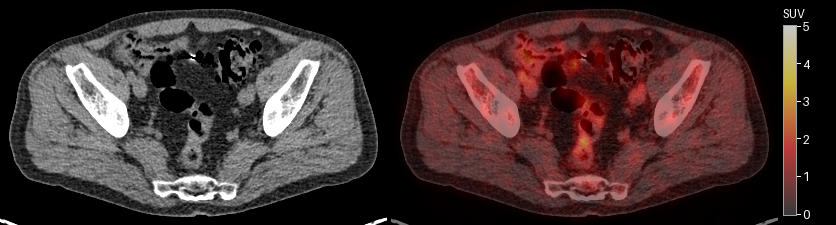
18F-FDG PET/CT, transverse slice; CT on the left, PET fused with CT on the right.
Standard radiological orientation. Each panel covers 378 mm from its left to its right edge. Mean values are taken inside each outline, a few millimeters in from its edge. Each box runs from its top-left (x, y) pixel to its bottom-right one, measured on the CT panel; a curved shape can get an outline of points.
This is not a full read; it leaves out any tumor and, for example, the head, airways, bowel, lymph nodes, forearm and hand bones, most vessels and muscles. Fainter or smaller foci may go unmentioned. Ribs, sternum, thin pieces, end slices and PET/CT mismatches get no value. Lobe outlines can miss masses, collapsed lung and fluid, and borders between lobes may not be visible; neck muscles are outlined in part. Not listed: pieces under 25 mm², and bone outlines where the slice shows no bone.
Pelvis.
Structures:
- Left iliac artery: (248, 82) to (254, 88)
- Right iliac artery: (126, 70) to (134, 81)
- Left iliac vein: (238, 87) to (254, 103)
- Right iliac vein: (132, 78) to (147, 97)
- Left gluteus maximus: (240, 138) to (357, 198); SUVmean 0.6
- Right gluteus maximus: (29, 135) to (154, 201); SUVmean 0.5
- Left gluteus medius: (278, 69) to (356, 149); SUVmean 0.8
- Right gluteus medius: (32, 76) to (82, 145); SUVmean 0.8
- Left gluteus minimus: outline (325, 65) (333, 65) (336, 69) (324, 95) (313, 112) (299, 126) (291, 128); SUVmean 0.8
- Right gluteus minimus: outline (52, 69) (63, 73) (74, 97) (93, 116) (102, 132) (86, 128) (64, 108) (49, 74); SUVmean 0.8
- Left iliopsoas: (255, 41) to (316, 95); SUVmean 0.8
- Right iliopsoas: (66, 49) to (127, 97); SUVmean 0.9
- Left ilium: (263, 59) to (317, 135); SUVmean 1.2
- Right ilium: (66, 64) to (128, 137); SUVmean 1.2
- Sacrum: (154, 175) to (236, 200); SUVmean 0.9